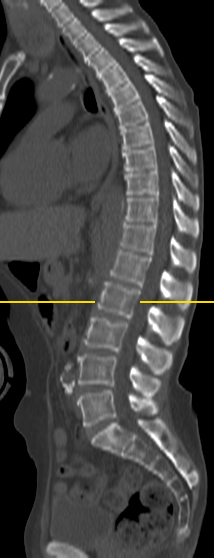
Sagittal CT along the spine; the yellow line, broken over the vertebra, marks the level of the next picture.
The line crosses the L2 vertebral body.
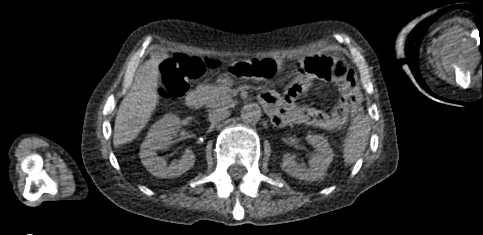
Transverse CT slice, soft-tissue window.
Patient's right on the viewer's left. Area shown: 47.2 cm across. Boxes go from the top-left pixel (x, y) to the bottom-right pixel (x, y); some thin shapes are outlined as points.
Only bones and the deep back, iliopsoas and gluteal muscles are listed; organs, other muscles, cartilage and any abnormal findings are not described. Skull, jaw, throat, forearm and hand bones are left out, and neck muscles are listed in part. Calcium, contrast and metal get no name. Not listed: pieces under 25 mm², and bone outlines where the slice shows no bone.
Part of L1 at (232, 203) to (244, 219) and (223, 183) to (231, 196) and (242, 183) to (248, 194). L2 vertebra: outline (239, 124) (258, 135) (256, 167) (259, 173) (281, 185) (260, 180) (256, 196) (251, 196) (251, 186) (243, 179) (248, 168) (242, 162) (232, 162) (225, 169) (230, 180) (222, 186) (222, 196) (217, 193) (213, 180) (192, 187) (191, 183) (207, 177) (217, 168) (219, 160) (215, 144) (220, 132). Left 8th rib: (368, 84) to (371, 91). Left 9th rib: (369, 104) to (378, 119). Left 10th rib at (371, 135) to (378, 150). Left 11th rib: (352, 158) to (361, 173). The left 12th rib is at (322, 186) to (335, 193). The right 9th rib is at (103, 95) to (113, 113). Right 10th rib: (103, 121) to (110, 137). Right 11th rib: (109, 152) to (117, 168). The right 12th rib is at (138, 186) to (151, 194). Left humerus: (455, 27) to (479, 62). The left deep back muscles are at (246, 186) to (299, 216). Right deep back muscles at (174, 189) to (230, 214). Left psoas at (263, 141) to (270, 164). Right psoas: (206, 144) to (211, 167).